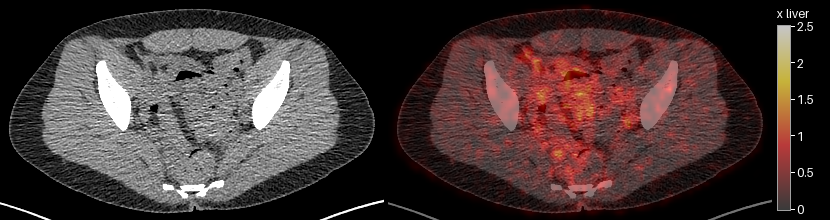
18F-FDG PET/CT, axial slice; left: CT; right: fused PET/CT.
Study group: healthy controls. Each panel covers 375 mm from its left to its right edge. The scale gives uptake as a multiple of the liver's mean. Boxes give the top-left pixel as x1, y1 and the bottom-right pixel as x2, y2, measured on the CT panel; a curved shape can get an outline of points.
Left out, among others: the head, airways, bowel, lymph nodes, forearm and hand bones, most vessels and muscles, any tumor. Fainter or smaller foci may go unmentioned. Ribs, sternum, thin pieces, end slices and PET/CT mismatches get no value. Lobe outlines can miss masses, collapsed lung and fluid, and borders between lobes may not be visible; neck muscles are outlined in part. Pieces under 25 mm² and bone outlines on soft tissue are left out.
Pelvis.
Outlined structures:
Left external iliac artery: x1=233 y1=76 x2=241 y2=89
Right external iliac artery: x1=144 y1=64 x2=150 y2=83
Left external iliac vein: x1=234 y1=89 x2=241 y2=102
Right external iliac vein: x1=141 y1=84 x2=150 y2=95
Left gluteus maximus: outline 327,118 334,119 335,137 326,148 268,175 246,191 234,194 228,189 231,176 259,150 297,135; about 0.2 x liver
Right gluteus maximus: outline 48,115 137,156 157,178 163,195 150,197 101,169 56,151 48,142; about 0.2 x liver
Left gluteus medius: x1=278 y1=50 x2=332 y2=134; about 0.3 x liver
Right gluteus medius: x1=47 y1=52 x2=90 y2=125; about 0.2 x liver
Left gluteus minimus: x1=284 y1=58 x2=304 y2=112; about 0.3 x liver
Right gluteus minimus: x1=77 y1=53 x2=107 y2=118; about 0.2 x liver
Left iliopsoas muscle: x1=242 y1=43 x2=287 y2=95; about 0.3 x liver
Right iliopsoas muscle: x1=97 y1=43 x2=141 y2=92; about 0.4 x liver
Left iliac bone: x1=253 y1=61 x2=289 y2=129; about 0.5 x liver
Right iliac bone: x1=96 y1=61 x2=130 y2=129; about 0.4 x liver
Sacrum: x1=178 y1=180 x2=223 y2=197 and x1=162 y1=184 x2=172 y2=189